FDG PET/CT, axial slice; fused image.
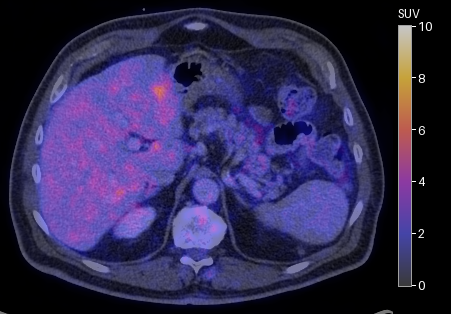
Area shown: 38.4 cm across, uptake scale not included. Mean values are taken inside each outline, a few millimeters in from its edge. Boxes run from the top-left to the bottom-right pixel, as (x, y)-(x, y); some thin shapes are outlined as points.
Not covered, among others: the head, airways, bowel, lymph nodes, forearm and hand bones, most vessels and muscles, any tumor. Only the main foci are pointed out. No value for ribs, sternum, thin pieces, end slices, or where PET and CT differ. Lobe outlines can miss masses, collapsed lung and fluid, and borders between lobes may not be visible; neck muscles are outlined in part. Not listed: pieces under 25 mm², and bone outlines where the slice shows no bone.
Abdomen.
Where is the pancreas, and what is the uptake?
Outline (205, 108) (220, 108) (228, 116) (233, 116) (237, 125) (251, 133) (259, 147) (257, 152) (270, 162) (262, 174) (265, 181) (251, 175) (245, 153) (237, 152) (232, 147) (234, 142) (221, 138) (216, 130) (191, 135) (194, 114) and (268, 190)-(277, 196); SUVmean about 1.7, below the liver.
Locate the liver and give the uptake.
At (40, 54)-(185, 250); SUVmean about 2.9.
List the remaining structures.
Inferior vena cava: (148, 168)-(173, 184); SUVmean about 1.7, below the liver
Left adrenal gland: (237, 194)-(245, 204)
Left deep back muscles: (201, 262)-(270, 287); SUVmean about 1.0
Left ribs: (328, 64)-(334, 87) and (345, 110)-(351, 124) and (354, 145)-(361, 163) and (349, 202)-(361, 226) and (286, 264)-(307, 272)
Stomach: (168, 56)-(244, 109); SUVmean about 0.8; in or next to it: peak SUV 4.9 in this picture
Vertebra: (174, 207)-(220, 247) and (181, 258)-(211, 270); SUVmean about 2.0
Right adrenal gland: (138, 187)-(159, 201)
Portal and splenic vein: (240, 174)-(260, 195) and (115, 114)-(133, 132) and (128, 136)-(140, 149)
Right ribs: (51, 76)-(65, 103) and (35, 127)-(42, 144) and (32, 165)-(39, 183) and (34, 211)-(48, 233) and (84, 261)-(110, 272)
Aorta: (194, 179)-(219, 203); SUVmean about 2.1, below the liver
Spleen: (254, 179)-(348, 244); SUVmean about 1.9, below the liver
Right kidney: (117, 207)-(154, 236); SUVmean about 2.6, similar to the liver
Right deep back muscles: (129, 261)-(191, 286); SUVmean about 0.9